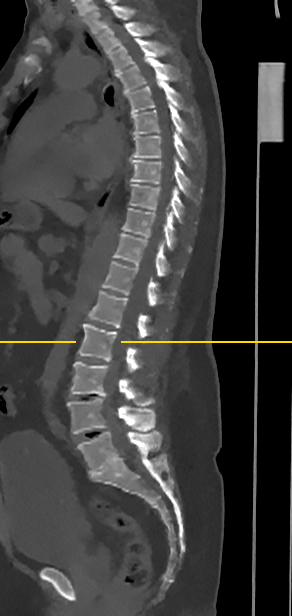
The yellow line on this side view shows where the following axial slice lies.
The line runs through the body of L2.
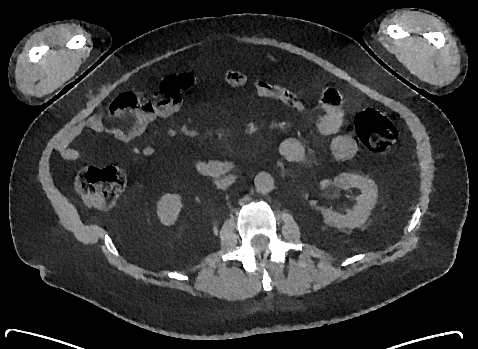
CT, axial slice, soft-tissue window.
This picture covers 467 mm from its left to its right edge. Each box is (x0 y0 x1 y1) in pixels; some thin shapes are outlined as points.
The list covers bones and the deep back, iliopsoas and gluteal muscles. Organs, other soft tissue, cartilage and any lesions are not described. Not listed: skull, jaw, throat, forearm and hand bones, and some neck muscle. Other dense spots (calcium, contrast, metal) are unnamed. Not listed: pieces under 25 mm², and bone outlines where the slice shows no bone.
| Structure | Location |
|---|---|
| part of L1 | (263 272 270 289) and (249 255 256 271) and (272 254 277 260) |
| L2 | outline 258,201 268,204 271,209 277,239 283,243 300,244 302,248 287,251 280,260 269,248 271,238 263,233 254,234 250,238 253,249 248,258 250,270 246,270 239,259 223,260 223,255 240,248 243,243 238,230 241,208 |
| left rib 11 | (408 207 419 229) |
| left rib 12 | (342 254 364 265) |
| right rib 11 | (105 235 116 254) |
| right rib 12 | (168 272 187 279) |
| left paraspinal muscles | (274 252 332 292) |
| right paraspinal muscles | (200 264 259 297) |
| left psoas muscle | (280 213 298 238) |
| right psoas muscle | (220 219 236 246) |